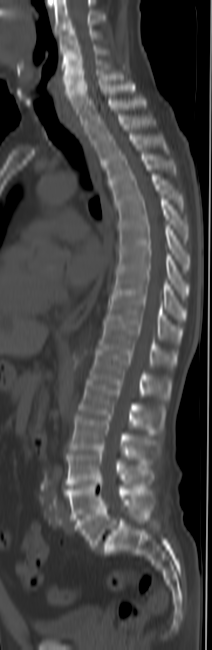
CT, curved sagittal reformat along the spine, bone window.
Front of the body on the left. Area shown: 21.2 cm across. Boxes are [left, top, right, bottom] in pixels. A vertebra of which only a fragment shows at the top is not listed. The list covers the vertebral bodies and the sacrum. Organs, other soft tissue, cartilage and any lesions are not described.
Vertebral bodies, top to bottom:
C2: [54, 0, 70, 34] (only partly shown)
C3: [60, 30, 76, 49]
C4: [63, 45, 80, 59]
C5: [64, 60, 82, 74]
C6: [66, 75, 83, 90]
C7: [70, 90, 87, 106]
T1: [80, 104, 96, 121]
T2: [86, 123, 108, 141]
T3: [97, 140, 117, 159]
T4: [107, 160, 129, 180]
T5: [112, 180, 140, 199]
T6: [118, 200, 145, 224]
T7: [119, 225, 149, 249]
T8: [119, 250, 150, 269]
T9: [116, 270, 148, 294]
T10: [110, 295, 144, 324]
T11: [101, 325, 138, 354]
T12: [90, 354, 128, 384]
L1: [81, 384, 117, 414]
L2: [70, 418, 108, 449]
L3: [67, 455, 101, 484]
L4: [68, 485, 106, 514]
L5: [77, 515, 111, 544]
Sacrum and coccyx: [104, 520, 182, 639]